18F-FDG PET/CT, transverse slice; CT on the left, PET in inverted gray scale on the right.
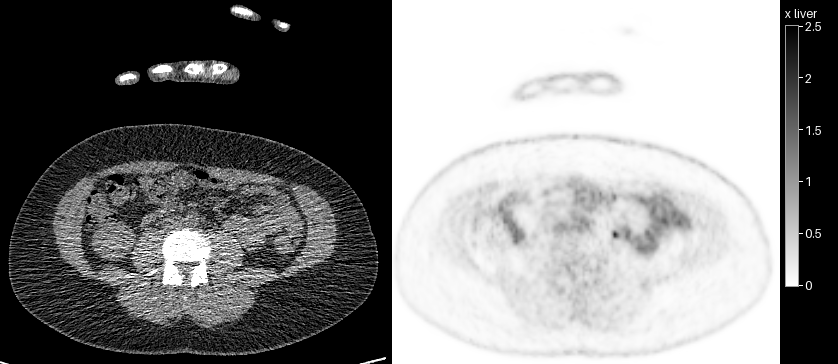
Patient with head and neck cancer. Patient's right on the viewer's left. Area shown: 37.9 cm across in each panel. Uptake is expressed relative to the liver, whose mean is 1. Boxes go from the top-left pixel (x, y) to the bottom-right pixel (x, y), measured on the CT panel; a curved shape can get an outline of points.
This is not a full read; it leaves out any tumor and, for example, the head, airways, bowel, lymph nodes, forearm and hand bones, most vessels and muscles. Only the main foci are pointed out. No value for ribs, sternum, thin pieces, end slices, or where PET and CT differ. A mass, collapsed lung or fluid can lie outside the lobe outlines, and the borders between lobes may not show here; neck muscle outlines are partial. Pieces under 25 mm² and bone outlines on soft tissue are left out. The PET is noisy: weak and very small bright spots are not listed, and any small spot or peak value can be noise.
Abdominal level.
| Structure | Location | Uptake |
|---|---|---|
| right kidney | (91, 223) to (133, 261) | - |
| aorta | (183, 211) to (196, 225) | - |
| left deep back muscles | (192, 280) to (249, 323) | mean uptake 0.3 times the liver's |
| right deep back muscles | (119, 280) to (181, 323) | mean uptake 0.3 times the liver's |
| left psoas | (212, 230) to (242, 268) | mean uptake 0.3 times the liver's |
| right psoas | (132, 229) to (163, 268) | mean uptake 0.3 times the liver's |
| vertebrae (parts of two levels) | (162, 229) to (209, 283) and (150, 269) to (158, 274) and (169, 274) to (180, 283) and (192, 274) to (200, 285) | - |